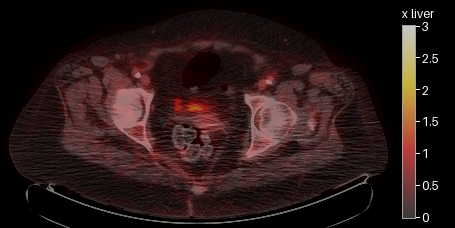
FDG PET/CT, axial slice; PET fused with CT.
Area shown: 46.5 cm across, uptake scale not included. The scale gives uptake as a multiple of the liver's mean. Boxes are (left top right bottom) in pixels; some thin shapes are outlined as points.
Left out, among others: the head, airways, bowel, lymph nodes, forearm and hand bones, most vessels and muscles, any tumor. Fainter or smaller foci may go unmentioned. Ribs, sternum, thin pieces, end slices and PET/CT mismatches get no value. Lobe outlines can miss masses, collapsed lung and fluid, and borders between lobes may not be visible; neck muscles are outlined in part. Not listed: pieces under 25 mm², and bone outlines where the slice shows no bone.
Pelvic level.
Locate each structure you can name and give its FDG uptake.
Left femoral artery: (266 76 274 84). The right external iliac or femoral artery is at (132 70 139 77). The left femoral vein is at (257 80 266 89). Right external iliac or femoral vein: (140 75 149 84). The left gluteus maximus is at outline 330,138 337,141 339,148 336,155 325,163 273,182 223,192 217,190 219,181 235,170 288,157, mean uptake 0.2 times the liver's. Right gluteus maximus, outline 72,130 158,165 172,177 173,184 168,186 136,179 75,154 66,146 64,140 66,134, mean uptake 0.3 times the liver's. The left gluteus medius is at (306 105 328 144). Right gluteus medius, (65 85 97 135), mean uptake 0.3 times the liver's. Right gluteus minimus at outline 95,90 98,92 100,102 113,123 114,129 109,128 92,107 91,97. Left iliopsoas, (275 81 296 98), mean uptake 0.3 times the liver's. The right iliopsoas is at (105 68 132 87), mean uptake 0.4 times the liver's. The left hip bone around the acetabulum is at (243 95 279 158), mean uptake 0.5 times the liver's. Right ilium and acetabulum, (113 89 152 150), mean uptake 0.5 times the liver's. Coccyx or lowest sacrum at (192 186 203 193). Left femur (259 100 298 140) and (308 120 312 125): mean uptake 0.3 times the liver's. Right femur: (113 95 140 122).